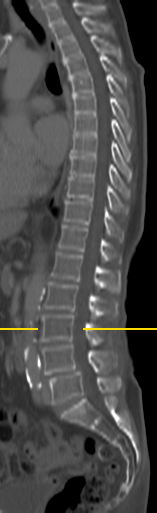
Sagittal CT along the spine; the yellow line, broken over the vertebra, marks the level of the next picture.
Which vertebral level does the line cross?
The line crosses the L3 vertebral body.
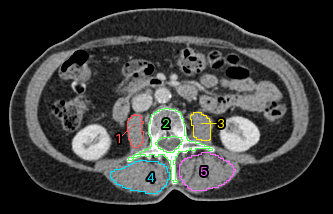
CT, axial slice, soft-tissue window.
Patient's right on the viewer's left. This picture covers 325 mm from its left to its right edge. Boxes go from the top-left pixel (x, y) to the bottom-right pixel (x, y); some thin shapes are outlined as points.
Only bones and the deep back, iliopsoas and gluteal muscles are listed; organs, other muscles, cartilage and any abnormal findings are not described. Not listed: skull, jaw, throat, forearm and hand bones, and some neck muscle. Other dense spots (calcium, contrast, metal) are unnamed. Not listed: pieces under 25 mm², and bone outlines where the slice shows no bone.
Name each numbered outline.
1: right psoas
2: L3 vertebra
3: left psoas
4: right deep back muscles
5: left deep back muscles